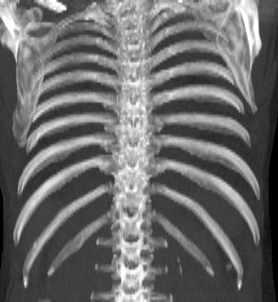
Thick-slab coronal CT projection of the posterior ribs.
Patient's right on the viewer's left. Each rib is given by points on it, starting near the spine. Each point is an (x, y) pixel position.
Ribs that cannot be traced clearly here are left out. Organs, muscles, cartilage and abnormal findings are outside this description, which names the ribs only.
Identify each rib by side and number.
Right 1st rib: (98, 8)
Left 1st rib: (155, 3)
Right 2nd rib: (77, 13)
Right 3rd rib: (81, 26)
Left 3rd rib: (178, 14)
Right 4th rib: (104, 45) (83, 39) (62, 45)
Left 4th rib: (161, 35) (181, 26) (200, 28)
Right 5th rib: (105, 61) (84, 56) (64, 61)
Left 5th rib: (163, 54) (184, 46) (204, 45)
Right 6th rib: (106, 78) (85, 75) (64, 79)
Left 6th rib: (164, 75) (185, 68) (205, 67)
Right 7th rib: (106, 98) (85, 96) (64, 99)
Left 7th rib: (164, 97) (185, 93) (206, 93)
Right 8th rib: (105, 119) (85, 119) (64, 123)
Left 8th rib: (164, 120) (185, 118) (205, 121)
Right 9th rib: (105, 140) (84, 141) (63, 149)
Left 9th rib: (163, 141) (184, 143) (204, 150)
Right 10th rib: (104, 163) (83, 166) (61, 178)
Left 10th rib: (162, 165) (183, 168) (203, 179)
Right 11th rib: (103, 190) (82, 201) (60, 217)
Left 11th rib: (161, 189) (181, 199) (202, 214)
Right 12th rib: (102, 221) (82, 237) (62, 255)
Left 12th rib: (160, 219) (182, 239) (203, 260)